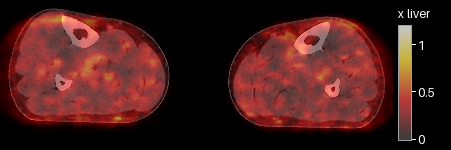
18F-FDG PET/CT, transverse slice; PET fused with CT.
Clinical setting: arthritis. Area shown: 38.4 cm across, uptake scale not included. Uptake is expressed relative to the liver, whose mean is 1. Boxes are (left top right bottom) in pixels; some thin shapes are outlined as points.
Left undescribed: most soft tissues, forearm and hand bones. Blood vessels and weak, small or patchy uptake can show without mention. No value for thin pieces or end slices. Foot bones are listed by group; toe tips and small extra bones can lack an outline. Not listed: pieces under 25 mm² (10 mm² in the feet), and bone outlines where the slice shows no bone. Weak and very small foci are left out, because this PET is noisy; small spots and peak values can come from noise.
Lower legs.
Anatomy and uptake:
Left fibula: (325 79 339 96)
Right fibula: (55 74 71 90)
Left tibia: (294 22 330 53); mean uptake 0.3 times the liver's
Right tibia: (61 16 98 47); mean uptake 0.3 times the liver's